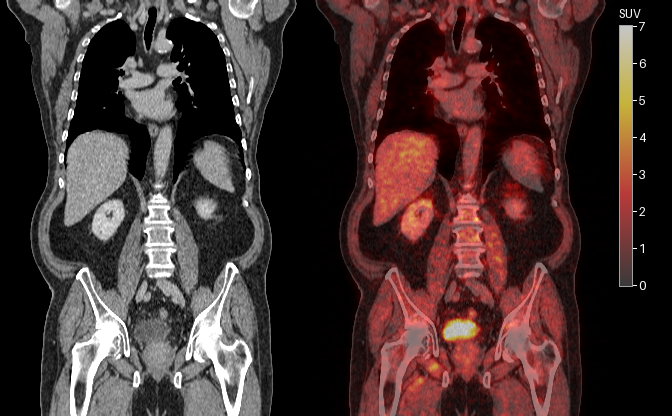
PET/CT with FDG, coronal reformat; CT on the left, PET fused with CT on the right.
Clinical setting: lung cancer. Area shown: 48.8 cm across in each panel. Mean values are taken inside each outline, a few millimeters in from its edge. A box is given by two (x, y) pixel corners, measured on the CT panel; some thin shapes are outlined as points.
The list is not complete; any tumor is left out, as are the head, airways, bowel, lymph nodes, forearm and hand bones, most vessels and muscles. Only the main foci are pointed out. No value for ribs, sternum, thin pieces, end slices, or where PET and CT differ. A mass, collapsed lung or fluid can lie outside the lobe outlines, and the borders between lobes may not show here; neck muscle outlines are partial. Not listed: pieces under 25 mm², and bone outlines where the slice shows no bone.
The plane lies in the middle of the trunk.
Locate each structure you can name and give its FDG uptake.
The urinary bladder is at (134, 320)-(168, 340), peak above SUV 7, the top of the scale. Left kidney at (196, 201)-(215, 218). Right kidney, (91, 199)-(123, 239), SUVmean 2.9. Liver, (63, 142)-(126, 226), SUVmean 2.6. The left lower lobe is at (173, 75)-(241, 181) and (240, 152)-(242, 158), SUVmean 0.4. Right lower lobe, outline (122, 97) (123, 115) (128, 120) (133, 120) (137, 124) (144, 126) (149, 139) (149, 145) (144, 157) (144, 171) (139, 179) (129, 168) (129, 161) (133, 155) (134, 148) (132, 139) (127, 132) (118, 132) (117, 130) (108, 130) (107, 128) (96, 126) (90, 130) (79, 132) (69, 142) (66, 149) (68, 129) (77, 103) (81, 101) (119, 101), SUVmean 0.4. The right middle lobe is at (77, 81)-(121, 102), SUVmean 0.4. The left upper lobe is at (166, 19)-(226, 85) and (176, 84)-(186, 95), SUVmean 0.4. The right upper lobe is at (79, 21)-(134, 81), SUVmean 0.4. The spleen is at (193, 152)-(233, 190), SUVmean 1.3. Left thyroid lobe: (157, 2)-(162, 21). Right thyroid lobe at (138, 4)-(146, 23). Left atrium, (132, 88)-(169, 117), SUVmean 1.6. The aorta is at (154, 126)-(172, 175) and (154, 39)-(172, 51), SUVmean 1.7. The left iliac vein is at (157, 279)-(184, 306), SUVmean 1.5. The right iliac vein is at (135, 281)-(146, 301). Pulmonary artery, (119, 71)-(151, 87) and (157, 64)-(180, 78), SUVmean 1.9. Left gluteus medius, (232, 275)-(254, 336), SUVmean 1.7. Right gluteus medius (58, 281)-(80, 342): SUVmean 1.6. The left gluteus minimus is at (221, 294)-(233, 338), SUVmean 1.6. Right gluteus minimus (79, 289)-(92, 334): SUVmean 1.2. The left psoas is at (173, 210)-(196, 289), SUVmean 2.2. The left iliopsoas is at (191, 272)-(223, 312), SUVmean 1.5. The right iliopsoas is at outline (134, 219) (137, 219) (139, 235) (141, 236) (139, 238) (139, 250) (141, 251) (139, 276) (126, 304) (125, 312) (119, 318) (98, 295) (93, 286) (93, 277) (103, 289) (117, 288) (121, 255) (126, 243) (126, 236), SUVmean 1.7. Left ilium and acetabulum outline (227, 262) (231, 262) (237, 271) (233, 274) (220, 307) (220, 334) (219, 336) (204, 334) (202, 338) (198, 339) (195, 348) (195, 345) (193, 345) (193, 349) (197, 350) (202, 361) (196, 361) (192, 357) (185, 359) (185, 352) (187, 351) (195, 319) (220, 293): SUVmean 1.8. Left inferior pubic (ischiopubic) ramus and ischium: (173, 371)-(181, 387). The right ilium and acetabulum are at outline (86, 266) (95, 293) (109, 307) (109, 310) (122, 320) (125, 326) (128, 345) (127, 357) (124, 355) (124, 345) (121, 340) (119, 342) (117, 337) (111, 333) (98, 333) (95, 327) (96, 317) (93, 312) (93, 305) (81, 281) (76, 276) (79, 270), SUVmean 1.8. Right inferior pubic (ischiopubic) ramus at (133, 371)-(139, 387). Left clavicle at (188, 0)-(194, 3). Left femur (195, 332)-(250, 415): SUVmean 1.2. Right femur, (70, 328)-(119, 415), SUVmean 1.1. Left humerus (228, 0)-(256, 18): SUVmean 0.9. Right humerus: (56, 0)-(69, 8). The left scapula is at (247, 79)-(252, 100). Vertebrae (parts of five levels) (154, 186)-(161, 188) and (150, 193)-(166, 201) and (145, 206)-(170, 222) and (143, 227)-(172, 244) and (145, 249)-(173, 267) and (154, 272)-(170, 274): SUVmean 2.4. The right ribs are at (107, 13)-(120, 21) and (91, 26)-(98, 31) and (82, 39)-(89, 46) and (77, 54)-(83, 61) and (74, 73)-(80, 80) and (71, 90)-(76, 100) and (67, 109)-(73, 119) and (63, 129)-(67, 140) and (59, 154)-(62, 162) and (59, 178)-(62, 186). Left ribs: (185, 15)-(198, 20) and (207, 22)-(216, 29) and (218, 34)-(223, 40) and (223, 49)-(229, 55) and (226, 64)-(231, 70) and (229, 79)-(234, 87) and (232, 96)-(237, 106) and (235, 114)-(240, 125) and (241, 139)-(245, 149) and (246, 169)-(249, 179) and (244, 201)-(247, 205).